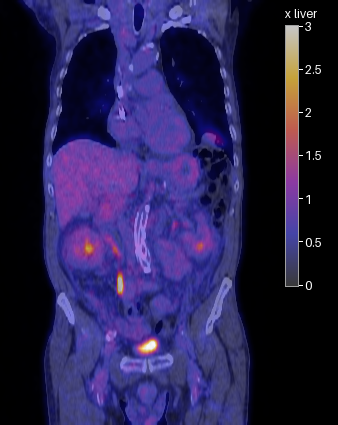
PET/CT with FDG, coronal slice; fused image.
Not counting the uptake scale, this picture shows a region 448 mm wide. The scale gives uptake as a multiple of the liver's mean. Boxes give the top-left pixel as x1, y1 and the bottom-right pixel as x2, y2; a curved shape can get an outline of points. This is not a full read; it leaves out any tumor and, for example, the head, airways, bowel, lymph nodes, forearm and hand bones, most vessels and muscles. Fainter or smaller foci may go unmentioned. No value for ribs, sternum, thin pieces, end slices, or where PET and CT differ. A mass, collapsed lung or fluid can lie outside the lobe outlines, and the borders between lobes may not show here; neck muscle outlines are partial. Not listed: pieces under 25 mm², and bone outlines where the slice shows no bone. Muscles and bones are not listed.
The plane lies in the middle of the trunk.
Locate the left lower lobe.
At x1=216 y1=131 x2=232 y2=161.
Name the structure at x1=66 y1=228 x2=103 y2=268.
Right kidney, mean uptake 1.1 times the liver's.
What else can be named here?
Pancreas: x1=166 y1=184 x2=204 y2=202; mean uptake 0.7 times the liver's
Liver: x1=52 y1=141 x2=138 y2=227; mean uptake on this slice 1.0 times the whole liver's mean
Left ventricle: x1=147 y1=112 x2=182 y2=149; mean uptake 0.7 times the liver's
Gallbladder: x1=88 y1=206 x2=93 y2=211
Left atrium: x1=144 y1=103 x2=162 y2=133
Right lower lobe: x1=52 y1=125 x2=114 y2=152; mean uptake 0.3 times the liver's
Right atrium: x1=107 y1=106 x2=139 y2=146; mean uptake 0.7 times the liver's
Stomach: x1=148 y1=153 x2=198 y2=193; mean uptake 0.8 times the liver's
Left thyroid lobe: x1=140 y1=3 x2=154 y2=36; mean uptake 0.6 times the liver's
Right upper lobe: x1=62 y1=28 x2=116 y2=99; mean uptake 0.2 times the liver's
Pulmonary artery: x1=133 y1=72 x2=161 y2=96; mean uptake 0.7 times the liver's
Right external iliac or femoral vein: x1=105 y1=341 x2=114 y2=361
Right middle lobe: x1=58 y1=97 x2=113 y2=130; mean uptake 0.3 times the liver's
Myocardium: outline 166,109 179,109 186,119 190,131 190,140 187,146 181,152 177,152 176,155 157,155 156,152 148,149 144,140 146,134 150,143 154,147 158,147 159,150 173,150 183,140 183,131 179,122 172,115 168,115; mean uptake 0.7 times the liver's
Left upper lobe: x1=160 y1=28 x2=228 y2=143; mean uptake 0.2 times the liver's
Inferior vena cava: x1=117 y1=212 x2=135 y2=265 and x1=119 y1=147 x2=131 y2=155
Right external iliac or femoral artery: x1=106 y1=331 x2=116 y2=340
Urinary bladder: x1=139 y1=350 x2=151 y2=355
Left external iliac or femoral vein: x1=175 y1=334 x2=185 y2=352; mean uptake 0.7 times the liver's
Left kidney: x1=181 y1=212 x2=212 y2=258; mean uptake 1.0 times the liver's
Right thyroid lobe: x1=124 y1=0 x2=133 y2=30
Left external iliac or femoral artery: x1=180 y1=325 x2=187 y2=336
Portal and splenic vein: x1=92 y1=191 x2=101 y2=193 and x1=161 y1=191 x2=167 y2=193
Aorta: x1=134 y1=200 x2=149 y2=265 and x1=131 y1=47 x2=155 y2=74 and x1=136 y1=112 x2=140 y2=115; mean uptake 0.7 times the liver's
Increased uptake in or close to the urinary bladder lies at x1=140 y1=341 x2=156 y2=352; peak over 3 x liver, where the scale ends. Increased uptake in or close to the right kidney lies at x1=85 y1=244 x2=91 y2=252; peak uptake 2.5 times the liver's mean.
There is increased uptake outside the named organs at x1=117 y1=275 x2=122 y2=293 (peak over 3 x liver, where the scale ends).